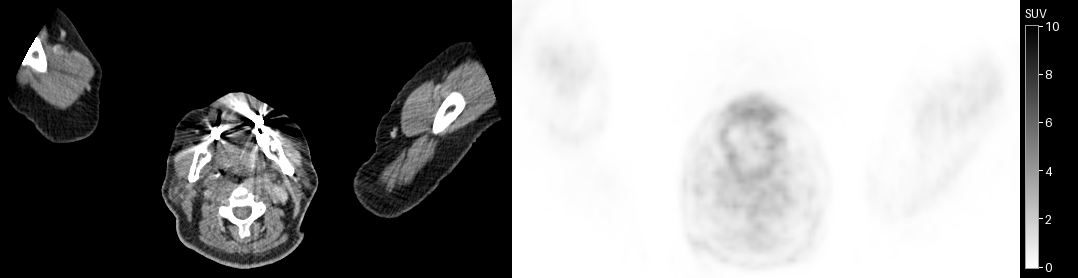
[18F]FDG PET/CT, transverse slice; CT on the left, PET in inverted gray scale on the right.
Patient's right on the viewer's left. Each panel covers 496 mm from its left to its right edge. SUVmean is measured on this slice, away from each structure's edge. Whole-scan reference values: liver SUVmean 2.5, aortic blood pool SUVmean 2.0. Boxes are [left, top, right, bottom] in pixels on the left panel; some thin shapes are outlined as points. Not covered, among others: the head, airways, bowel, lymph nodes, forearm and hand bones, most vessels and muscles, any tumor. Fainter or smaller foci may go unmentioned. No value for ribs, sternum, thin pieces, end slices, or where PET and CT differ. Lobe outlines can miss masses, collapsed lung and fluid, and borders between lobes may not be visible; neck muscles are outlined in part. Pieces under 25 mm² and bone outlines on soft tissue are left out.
Level of the upper cervical spine.
Left humerus at [433, 92, 465, 133]. Right humerus [28, 40, 46, 72]: SUVmean about 1.0. Cervical vertebrae (parts of two levels): [232, 188, 245, 196] and outline 249,194 253,195 254,203 264,204 265,210 248,224 248,236 240,237 238,226 218,211 231,207 229,198 242,201.
Focal uptake at the level of the upper neck, over 4 cm in front of the spine, near the midline, at [229, 108, 260, 120]: peak SUV 4.1 in this picture.